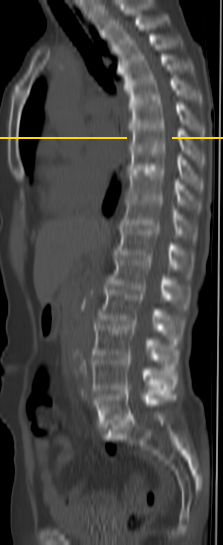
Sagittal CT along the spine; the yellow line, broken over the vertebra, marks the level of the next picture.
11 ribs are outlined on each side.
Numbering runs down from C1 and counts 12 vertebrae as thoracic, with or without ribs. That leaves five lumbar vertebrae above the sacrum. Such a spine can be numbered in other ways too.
The slice is at T8.
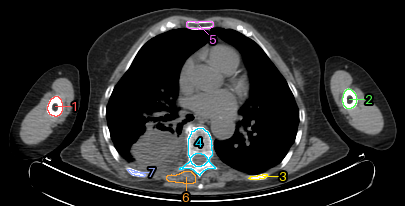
CT, axial slice, soft-tissue window.
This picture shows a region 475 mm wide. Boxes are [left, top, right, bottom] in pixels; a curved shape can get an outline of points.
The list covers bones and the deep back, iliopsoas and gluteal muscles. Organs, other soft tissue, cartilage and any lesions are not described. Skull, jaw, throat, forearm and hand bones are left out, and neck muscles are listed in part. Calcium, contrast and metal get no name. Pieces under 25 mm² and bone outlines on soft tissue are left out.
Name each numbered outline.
1: right humerus
2: left humerus
3: left rib 8
4: T8
5: sternum
6: right paraspinal muscles
7: right rib 8
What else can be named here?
Left rib 3: [247, 33, 269, 55]
Left rib 4: [288, 83, 296, 96]
Left rib 5: [300, 110, 304, 121]
Left rib 6: [296, 131, 300, 143]
Left rib 7: [281, 152, 291, 166]
Right rib 3: [126, 45, 141, 69]
Right rib 4: [105, 86, 112, 98]
Right rib 5: [100, 106, 104, 117]
Right rib 6: [103, 127, 109, 140]
Right rib 7: [110, 146, 118, 160]
Left paraspinal muscles: [204, 172, 232, 184]